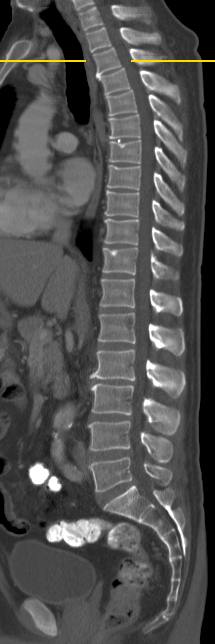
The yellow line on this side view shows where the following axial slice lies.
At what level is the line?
The line crosses the T3 vertebral body.
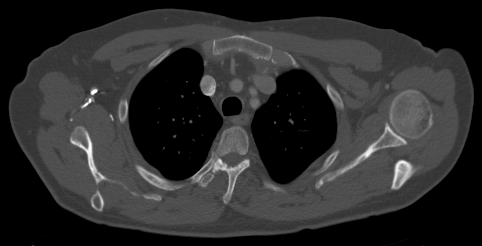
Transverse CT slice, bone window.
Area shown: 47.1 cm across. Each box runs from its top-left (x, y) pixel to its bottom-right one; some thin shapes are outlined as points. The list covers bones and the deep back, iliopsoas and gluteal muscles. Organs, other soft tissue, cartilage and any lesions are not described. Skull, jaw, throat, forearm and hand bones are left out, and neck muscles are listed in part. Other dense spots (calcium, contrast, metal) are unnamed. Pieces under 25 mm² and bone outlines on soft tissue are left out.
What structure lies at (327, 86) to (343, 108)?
Left rib 2.
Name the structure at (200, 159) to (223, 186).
Part of T4.
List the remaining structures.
Left humerus: (388, 90) to (433, 135)
T3: (216, 126) to (248, 154) and outline (244, 160) (248, 161) (248, 166) (237, 175) (231, 197) (228, 202) (224, 202) (223, 197) (229, 186) (229, 175) (225, 170) (218, 168) (218, 165) (225, 163) (232, 167)
Right rib 4: outline (138, 167) (142, 167) (150, 174) (170, 183) (185, 185) (174, 190) (166, 190) (149, 182) (139, 173) and (189, 151) to (216, 183)
Left rib 3: (313, 152) to (337, 174)
Right paraspinal muscles: (195, 174) to (226, 203)
Left paraspinal muscles: (236, 174) to (265, 203)
Sternum: (212, 34) to (272, 59)
Left rib 4: (262, 180) to (287, 192)
Right scapula: outline (78, 126) (87, 131) (95, 164) (103, 175) (119, 180) (132, 192) (140, 195) (153, 193) (159, 199) (134, 196) (119, 183) (105, 181) (97, 186) (89, 171) (86, 154) (69, 139) and (91, 188) to (104, 211)
Left scapula: outline (387, 121) (393, 128) (407, 129) (421, 136) (418, 139) (407, 137) (408, 144) (378, 150) (372, 155) (374, 157) (352, 170) (318, 185) (327, 174) (340, 170) (362, 154) (368, 142) (380, 136) and (390, 159) to (419, 190)
Right rib 3: (119, 101) to (128, 122)
Right rib 2: (149, 50) to (169, 68)